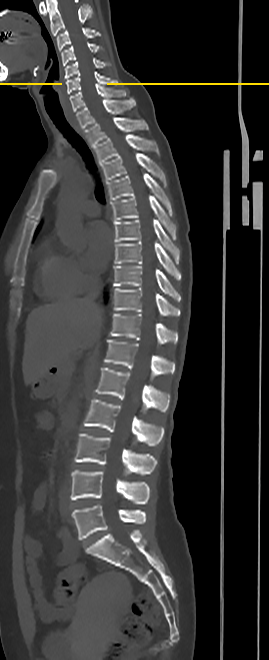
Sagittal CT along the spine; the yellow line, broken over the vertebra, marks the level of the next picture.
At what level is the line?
The line runs through the body of C6.
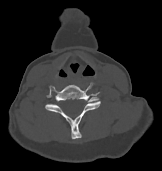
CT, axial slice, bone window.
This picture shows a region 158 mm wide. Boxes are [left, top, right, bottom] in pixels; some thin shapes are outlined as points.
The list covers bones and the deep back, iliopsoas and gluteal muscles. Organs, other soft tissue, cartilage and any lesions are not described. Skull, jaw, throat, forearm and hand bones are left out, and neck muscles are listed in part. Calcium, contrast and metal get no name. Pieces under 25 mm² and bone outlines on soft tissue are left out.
Labeled structures:
- C6 vertebra: outline 97,101 100,101 99,106 84,112 80,118 77,124 80,137 76,138 72,138 71,126 63,115 46,109 46,104 54,104 74,119 83,111 86,104 and [47, 83, 93, 100] and [91, 92, 99, 97]
- Part of C7: [89, 98, 99, 102]
- Left deep back muscles (part): [84, 123, 100, 134]
- Right deep back muscles (part): [51, 127, 62, 134]